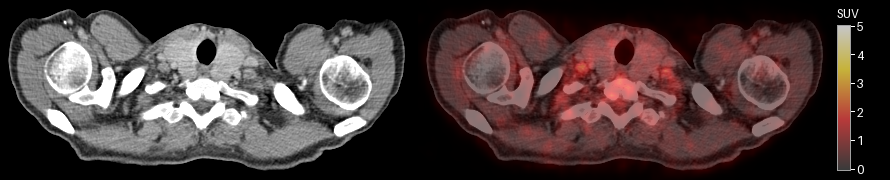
PET/CT with FDG, axial view; left: CT; right: fused PET/CT.
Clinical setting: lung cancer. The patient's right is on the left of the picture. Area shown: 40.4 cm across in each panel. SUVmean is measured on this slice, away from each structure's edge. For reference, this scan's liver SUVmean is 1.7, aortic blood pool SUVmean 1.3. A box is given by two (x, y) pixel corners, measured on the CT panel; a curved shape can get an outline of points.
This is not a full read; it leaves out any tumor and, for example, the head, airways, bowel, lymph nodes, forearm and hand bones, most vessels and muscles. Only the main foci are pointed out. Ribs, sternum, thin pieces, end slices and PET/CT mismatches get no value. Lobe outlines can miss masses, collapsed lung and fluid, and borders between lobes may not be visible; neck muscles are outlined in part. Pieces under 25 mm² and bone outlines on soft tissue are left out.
Level of the thoracic inlet.
[{"structure": "left thyroid lobe", "location": "(214, 43)-(235, 63)", "uptake": "SUVmean 1.1, below the liver"}, {"structure": "right thyroid lobe", "location": "(180, 38)-(203, 72)", "uptake": "SUVmean 1.1, below the liver"}, {"structure": "left deep back muscles", "location": "(207, 121)-(236, 143)", "uptake": "SUVmean 0.6"}, {"structure": "right deep back muscles", "location": "(167, 120)-(194, 143)", "uptake": "SUVmean 0.6"}, {"structure": "left clavicle", "location": "(274, 83)-(307, 114)", "uptake": "SUVmean 0.5"}, {"structure": "right clavicle", "location": "(120, 67)-(144, 94)", "uptake": "SUVmean 0.3"}, {"structure": "left humerus", "location": "(320, 55)-(371, 110)", "uptake": "SUVmean 0.5"}, {"structure": "right humerus", "location": "(45, 42)-(91, 95)", "uptake": "SUVmean 0.4"}, {"structure": "left scapula", "location": "(335, 116)-(364, 136)", "uptake": "SUVmean 0.4"}, {"structure": "right scapula", "location": "(67, 69)-(114, 108) and (46, 109)-(73, 133)", "uptake": "SUVmean 0.5"}, {"structure": "vertebrae (parts of two levels)", "location": "(186, 78)-(219, 99) and outline (220, 103) (223, 104) (222, 112) (201, 130) (184, 112) (185, 109) (192, 108) (198, 115) (203, 115) (215, 106) (218, 108) and (166, 103)-(191, 122) and (224, 109)-(239, 123)", "uptake": "SUVmean 1.5"}, {"structure": "right ribs", "location": "(146, 83)-(163, 93) and (144, 102)-(173, 118)"}, {"structure": "left ribs", "location": "(226, 89)-(257, 104) and (238, 112)-(246, 117)"}]